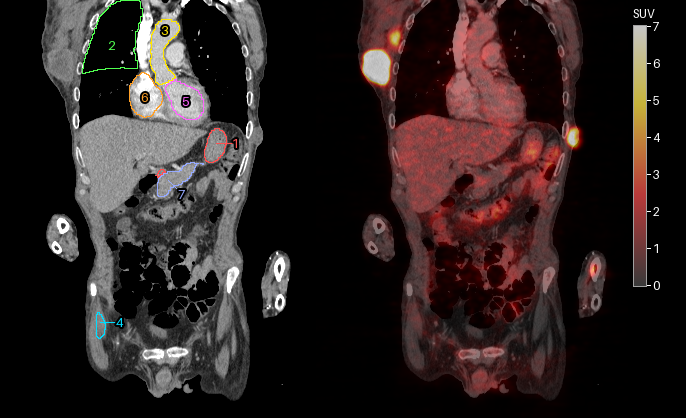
[18F]FDG PET/CT, coronal reformat; CT on the left, PET fused with CT on the right.
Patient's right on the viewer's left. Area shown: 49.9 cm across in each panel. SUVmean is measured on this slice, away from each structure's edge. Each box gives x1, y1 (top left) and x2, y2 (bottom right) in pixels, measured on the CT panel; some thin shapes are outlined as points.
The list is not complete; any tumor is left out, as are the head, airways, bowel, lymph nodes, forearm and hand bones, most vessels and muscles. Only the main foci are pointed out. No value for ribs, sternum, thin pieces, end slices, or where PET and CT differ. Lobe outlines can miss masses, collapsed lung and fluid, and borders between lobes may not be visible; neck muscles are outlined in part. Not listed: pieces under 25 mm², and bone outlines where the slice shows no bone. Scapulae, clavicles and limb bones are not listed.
The plane lies in the middle of the trunk.
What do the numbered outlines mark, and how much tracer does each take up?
1: stomach, SUVmean 2.0
2: right upper lobe, SUVmean 0.3
3: aorta, SUVmean 1.3
4: right iliopsoas
5: left ventricle, SUVmean 1.3
6: right atrium, SUVmean 1.3
7: pancreas, SUVmean 1.2
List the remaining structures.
Liver: x1=80 y1=115 x2=204 y2=212; SUVmean 1.4
Left lower lobe: x1=221 y1=107 x2=246 y2=130
Right lower lobe: x1=108 y1=108 x2=123 y2=114
Right middle lobe: x1=80 y1=68 x2=137 y2=123; SUVmean 0.4
Left upper lobe: x1=183 y1=0 x2=246 y2=118; SUVmean 0.2
Myocardium: outline 183,78 193,79 203,85 208,94 208,115 203,122 196,125 179,123 169,118 165,112 165,93 170,101 172,110 185,120 196,120 204,112 202,94 198,89 179,80; SUVmean 1.3
Right ventricle: x1=153 y1=105 x2=167 y2=119
Left iliac or femoral artery: x1=207 y1=332 x2=209 y2=341
Portal and splenic vein: x1=135 y1=154 x2=143 y2=159
Pulmonary artery: x1=165 y1=41 x2=182 y2=65; SUVmean 1.6
Left iliopsoas: x1=218 y1=297 x2=229 y2=336; SUVmean 0.1
Left hip bone: x1=227 y1=267 x2=238 y2=292 and x1=167 y1=347 x2=187 y2=356; SUVmean 0.9
Right hip bone: x1=143 y1=348 x2=162 y2=358 and x1=91 y1=283 x2=95 y2=294
Right ribs: x1=105 y1=0 x2=114 y2=7 and x1=90 y1=14 x2=97 y2=25 and x1=82 y1=40 x2=88 y2=52 and x1=77 y1=63 x2=81 y2=73 and x1=74 y1=87 x2=79 y2=99 and x1=73 y1=113 x2=79 y2=127 and x1=76 y1=147 x2=83 y2=165
Left ribs: x1=202 y1=0 x2=209 y2=3 and x1=216 y1=4 x2=225 y2=13 and x1=232 y1=23 x2=239 y2=33 and x1=241 y1=46 x2=246 y2=56 and x1=244 y1=68 x2=249 y2=80 and x1=247 y1=92 x2=251 y2=104 and x1=246 y1=121 x2=251 y2=138 and x1=238 y1=154 x2=248 y2=174
Increased uptake in the chest, right of the midline covers x1=45 y1=48 x2=75 y2=85 (peak above SUV 7, the top of the scale). Focal uptake in the lower chest or upper abdomen, left of the midline, next to a left rib, at x1=251 y1=128 x2=261 y2=146: peak above SUV 7, the top of the scale. A focus of increased uptake lies in the chest, right of the midline, next to a right rib, at x1=72 y1=29 x2=84 y2=47; peak SUV 6.3 in this picture.